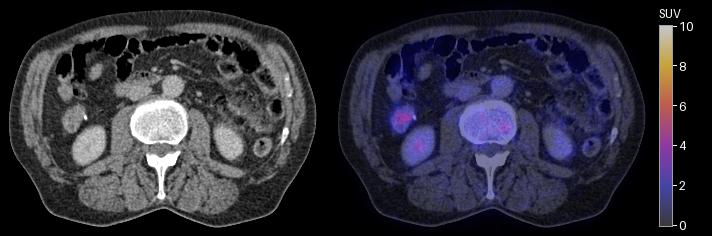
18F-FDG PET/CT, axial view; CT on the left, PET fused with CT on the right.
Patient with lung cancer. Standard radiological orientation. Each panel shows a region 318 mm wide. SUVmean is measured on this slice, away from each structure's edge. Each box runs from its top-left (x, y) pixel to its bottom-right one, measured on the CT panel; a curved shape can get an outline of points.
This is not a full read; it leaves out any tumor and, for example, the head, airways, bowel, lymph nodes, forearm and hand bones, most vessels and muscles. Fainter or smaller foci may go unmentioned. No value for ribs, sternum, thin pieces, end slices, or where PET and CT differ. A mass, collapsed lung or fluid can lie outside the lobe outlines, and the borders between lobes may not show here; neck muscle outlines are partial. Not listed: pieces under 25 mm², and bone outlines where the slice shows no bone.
Abdominal level.
[{"structure": "left kidney", "location": "(214, 126) to (242, 159)"}, {"structure": "right kidney", "location": "(72, 126) to (105, 163)", "uptake": "SUVmean about 2.1"}, {"structure": "aorta", "location": "(162, 75) to (184, 96)", "uptake": "SUVmean about 1.5"}, {"structure": "inferior vena cava", "location": "(128, 86) to (150, 100)"}, {"structure": "left deep back muscles", "location": "(168, 164) to (233, 209)", "uptake": "SUVmean about 0.6"}, {"structure": "right deep back muscles", "location": "(83, 167) to (155, 208)", "uptake": "SUVmean about 0.6"}, {"structure": "left psoas", "location": "(189, 112) to (208, 152)", "uptake": "SUVmean about 0.7"}, {"structure": "right psoas", "location": "(111, 110) to (130, 154)", "uptake": "SUVmean about 0.6"}, {"structure": "vertebra", "location": "(130, 102) to (188, 144) and outline (175, 154) (177, 156) (174, 164) (169, 165) (163, 172) (163, 197) (158, 197) (160, 186) (157, 169) (147, 164) (147, 157) (154, 155) (163, 158)", "uptake": "SUVmean about 2.2"}, {"structure": "left rib", "location": "(282, 127) to (287, 142)"}]